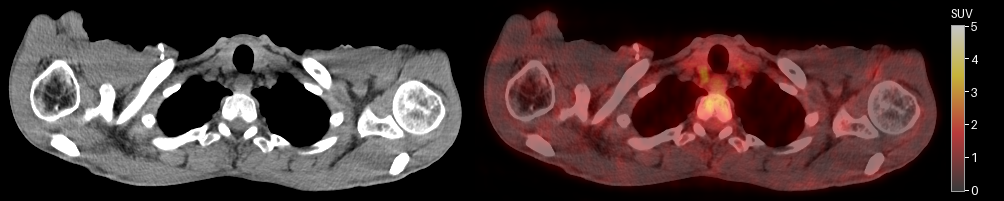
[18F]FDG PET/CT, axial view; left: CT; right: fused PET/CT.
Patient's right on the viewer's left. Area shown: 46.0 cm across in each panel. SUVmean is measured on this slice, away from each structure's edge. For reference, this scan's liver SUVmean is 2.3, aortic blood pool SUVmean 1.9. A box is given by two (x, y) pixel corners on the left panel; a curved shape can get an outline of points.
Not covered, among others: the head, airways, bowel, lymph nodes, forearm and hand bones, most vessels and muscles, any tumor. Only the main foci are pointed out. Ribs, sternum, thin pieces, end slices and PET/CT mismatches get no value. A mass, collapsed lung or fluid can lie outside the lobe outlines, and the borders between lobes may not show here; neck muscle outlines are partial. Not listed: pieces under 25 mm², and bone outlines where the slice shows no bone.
Lower neck and top of the chest.
| Structure | Location | Uptake |
|---|---|---|
| left upper lobe | (253, 76)-(328, 144) | SUVmean about 0.6, well below the liver |
| right upper lobe | (158, 77)-(229, 135) | SUVmean about 0.6, well below the liver |
| left thyroid lobe | (249, 44)-(265, 68) | - |
| right thyroid lobe | (219, 45)-(236, 69) | - |
| left deep back muscles | (240, 145)-(274, 172) | SUVmean about 0.8 |
| right deep back muscles | (196, 140)-(231, 167) | SUVmean about 0.8 |
| left clavicle | (302, 58)-(331, 89) | SUVmean about 0.6 |
| right clavicle | outline (169, 59) (173, 60) (173, 67) (138, 111) (115, 123) (150, 73) | SUVmean about 0.8 |
| left humerus | (393, 80)-(444, 134) | SUVmean about 0.5 |
| right humerus | (30, 60)-(80, 121) | SUVmean about 0.6 |
| left scapula | (358, 108)-(405, 138) and (390, 153)-(409, 174) | SUVmean about 0.9 |
| right scapula | (80, 85)-(115, 124) and (51, 134)-(78, 156) | SUVmean about 0.9 |
| vertebrae (parts of two levels) | (223, 94)-(255, 121) and (218, 125)-(229, 133) and (244, 126)-(255, 135) and (244, 133)-(255, 138) and (200, 133)-(219, 145) and (253, 137)-(272, 152) | SUVmean about 2.4 |
| right ribs | (164, 85)-(180, 96) and (143, 116)-(154, 125) and outline (204, 126) (207, 126) (205, 132) (199, 138) (183, 142) (174, 149) (164, 149) (153, 142) (156, 139) (182, 136) (190, 129) | - |
| left ribs | (304, 83)-(320, 95) and (330, 114)-(342, 125) and (270, 134)-(289, 145) and (301, 137)-(336, 153) | - |